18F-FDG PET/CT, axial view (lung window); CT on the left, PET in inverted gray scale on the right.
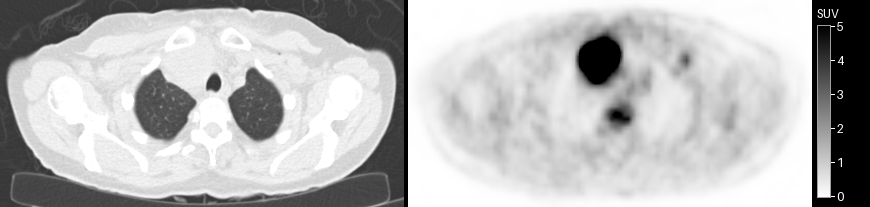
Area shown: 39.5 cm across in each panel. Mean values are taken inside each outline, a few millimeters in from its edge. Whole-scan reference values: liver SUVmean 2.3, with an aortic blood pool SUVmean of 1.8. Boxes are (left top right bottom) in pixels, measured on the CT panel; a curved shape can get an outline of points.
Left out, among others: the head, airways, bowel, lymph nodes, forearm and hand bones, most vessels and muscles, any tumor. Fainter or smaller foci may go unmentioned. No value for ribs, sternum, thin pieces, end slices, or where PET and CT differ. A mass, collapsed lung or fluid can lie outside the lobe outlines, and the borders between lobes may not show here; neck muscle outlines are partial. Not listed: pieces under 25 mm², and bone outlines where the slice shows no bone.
Level of the thoracic inlet.
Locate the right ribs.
At (141 60 159 75) and (123 94 132 109) and (133 131 146 142) and (157 143 181 155).
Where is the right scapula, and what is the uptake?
Outline 82,102 93,113 105,116 106,131 125,142 144,161 144,169 125,145 121,151 115,141 101,136 94,141 95,157 101,171 86,166 85,154 79,144 84,128 80,123 70,123 64,118; SUVmean 1.3.
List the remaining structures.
Left humerus: (329 76 361 110); SUVmean 0.7
Left scapula: outline 328,98 348,111 344,118 335,119 330,125 337,139 330,164 315,168 322,151 321,138 315,136 286,154 273,171 275,161 308,135 310,122 321,112; SUVmean 1.3
Right humerus: (48 77 82 116); SUVmean 0.6
Left ribs: (255 62 271 78) and (284 96 294 109) and (276 131 289 142)
Left upper lobe: (229 68 283 141); SUVmean 0.5, well below the liver
Right upper lobe: (135 70 195 141); SUVmean 0.6, well below the liver
Right deep back muscles: (178 145 206 169); SUVmean 1.0
Left clavicle: (221 28 249 48); SUVmean 1.4
Left deep back muscles: (218 143 243 167); SUVmean 0.8
Right clavicle: (164 27 194 49)
Vertebrae (parts of three levels): (200 99 222 107) and (200 108 225 129) and outline 195,131 202,131 212,139 224,131 228,131 231,136 215,147 214,164 210,161 209,148 193,136 and (183 145 192 153)
A focus of increased uptake lies in the chest, right of the midline, next to the right clavicle, at (169 32 213 85); peak above SUV 5, the top of the scale. There is a focus of increased uptake at the edge of the spine (peak above SUV 5, the top of the scale), at (202 106 221 124). At the edge of a vertebra, degenerative change or muscle can take up FDG; infection, inflammation or a tumor can look the same.